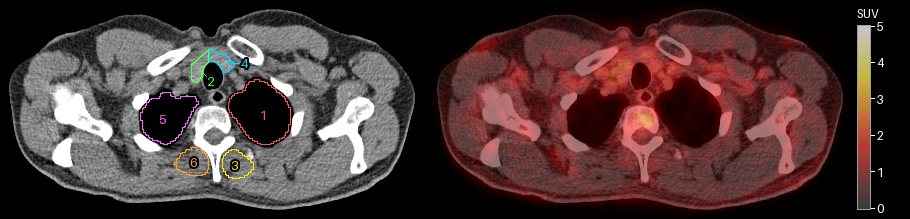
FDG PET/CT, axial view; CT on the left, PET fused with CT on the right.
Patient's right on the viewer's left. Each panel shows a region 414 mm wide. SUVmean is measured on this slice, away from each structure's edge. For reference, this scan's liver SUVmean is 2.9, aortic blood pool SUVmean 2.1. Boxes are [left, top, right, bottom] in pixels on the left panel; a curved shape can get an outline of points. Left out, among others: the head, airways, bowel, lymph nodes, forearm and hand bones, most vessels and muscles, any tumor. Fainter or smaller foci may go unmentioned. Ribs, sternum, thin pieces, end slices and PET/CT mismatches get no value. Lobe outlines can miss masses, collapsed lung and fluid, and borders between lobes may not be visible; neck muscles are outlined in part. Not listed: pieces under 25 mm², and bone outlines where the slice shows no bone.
Lower neck and top of the chest.
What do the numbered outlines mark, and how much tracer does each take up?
1: left upper lobe, SUVmean 0.5, well below the liver
2: right thyroid lobe, SUVmean 2.1, below the liver
3: left deep back muscles, SUVmean 0.8
4: left thyroid lobe, SUVmean 1.8, below the liver
5: right upper lobe, SUVmean 0.5, well below the liver
6: right deep back muscles, SUVmean 0.9
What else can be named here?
Left clavicle: [229, 36, 263, 64]; SUVmean 0.8
Right clavicle: [147, 47, 189, 75]; SUVmean 0.9
Right humerus: [52, 86, 77, 105]
Left scapula: outline 356,97 367,99 373,111 357,126 365,168 353,173 350,167 354,150 350,140 346,137 322,138 319,131 340,118 350,100; SUVmean 1.0
Right scapula: [54, 94, 111, 139] and [52, 137, 74, 166]; SUVmean 1.1
Vertebra: [192, 107, 233, 180]; SUVmean 2.0
Right ribs: [132, 95, 148, 109] and [135, 135, 159, 151]
Left ribs: [271, 79, 291, 95] and [291, 113, 302, 135]